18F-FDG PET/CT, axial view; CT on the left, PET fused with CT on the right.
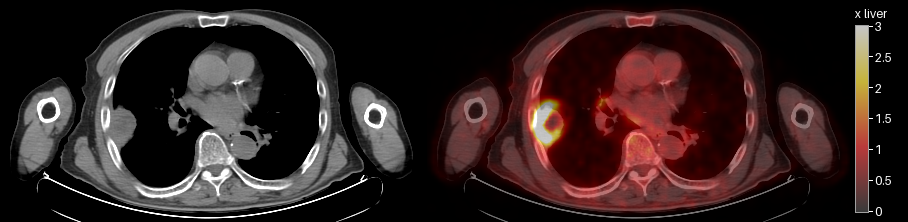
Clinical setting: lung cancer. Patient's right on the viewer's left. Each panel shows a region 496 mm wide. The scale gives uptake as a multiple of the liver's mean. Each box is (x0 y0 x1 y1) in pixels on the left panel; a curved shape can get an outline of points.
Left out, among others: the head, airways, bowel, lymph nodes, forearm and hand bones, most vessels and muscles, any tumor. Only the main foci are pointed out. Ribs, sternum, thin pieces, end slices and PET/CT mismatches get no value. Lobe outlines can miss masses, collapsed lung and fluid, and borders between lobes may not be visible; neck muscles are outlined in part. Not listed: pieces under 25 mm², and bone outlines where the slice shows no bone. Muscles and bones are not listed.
Thoracic level.
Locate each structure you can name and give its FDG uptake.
| Structure | Location | Uptake |
|---|---|---|
| left lower lobe | (239 118 317 179) and (241 131 254 138) | mean uptake 0.3 times the liver's |
| right lower lobe | (121 116 211 187) | mean uptake 0.4 times the liver's |
| right middle lobe | (114 62 186 129) | mean uptake 0.3 times the liver's away from the focus |
| left upper lobe | (218 26 318 129) | mean uptake 0.2 times the liver's |
| right upper lobe | outline 214,26 222,29 190,59 188,65 163,61 145,62 128,70 119,87 114,89 122,63 128,54 150,36 178,27 204,29 | mean uptake 0.2 times the liver's |
| left atrium | (202 95 241 125) | mean uptake 0.7 times the liver's |
| aorta | (195 54 227 85) and (231 135 257 160) | mean uptake 0.7 times the liver's |
| pulmonary artery | (227 53 253 81) | mean uptake 0.7 times the liver's |
Increased uptake in the chest, right of the midline, next to the right middle lobe and the right lower lobe covers (104 99 136 147) (peak over 3 x liver, where the scale ends). A focus of increased uptake lies in the right middle lobe, at (171 98 178 106); peak uptake 1.6 times the liver's mean.